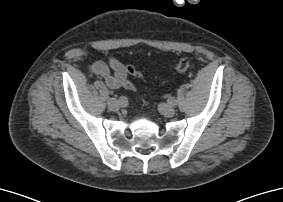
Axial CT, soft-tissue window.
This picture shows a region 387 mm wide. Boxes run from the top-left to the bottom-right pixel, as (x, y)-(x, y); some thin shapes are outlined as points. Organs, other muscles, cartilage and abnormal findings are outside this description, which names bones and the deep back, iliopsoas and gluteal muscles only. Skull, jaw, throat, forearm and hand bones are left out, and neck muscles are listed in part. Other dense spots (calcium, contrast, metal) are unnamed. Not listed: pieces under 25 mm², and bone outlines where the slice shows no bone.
The slice passes through the pelvis.
Structures:
Left ilium: outline (221, 65) (223, 67) (219, 103) (194, 142) (187, 159) (176, 166) (171, 166) (170, 160) (185, 137) (187, 120) (197, 115) (208, 101) (213, 77)
Right ilium: outline (65, 72) (71, 77) (79, 103) (90, 115) (101, 119) (107, 146) (117, 155) (120, 162) (119, 169) (113, 169) (103, 162) (96, 145) (69, 109) (64, 90) (63, 74)
Sacrum: (103, 119)-(186, 169)
Left deep back muscles: (149, 156)-(167, 172)
Right deep back muscles: (123, 159)-(141, 173)
Left gluteus maximus: outline (242, 138) (246, 141) (245, 146) (219, 164) (198, 171) (183, 170) (201, 156) (220, 149) (228, 142)
Right gluteus maximus: outline (46, 141) (63, 144) (88, 156) (105, 168) (105, 173) (95, 175) (80, 169) (56, 153)
Left gluteus medius: outline (238, 77) (244, 79) (250, 87) (250, 114) (247, 125) (234, 135) (208, 147) (195, 148) (203, 134) (225, 113) (232, 101)
Right gluteus medius: outline (42, 79) (49, 81) (51, 101) (58, 114) (70, 128) (83, 133) (94, 145) (94, 150) (81, 149) (62, 138) (46, 135) (34, 127) (32, 88)
Left gluteus minimus: outline (225, 71) (233, 72) (236, 80) (222, 113) (218, 118) (211, 120) (220, 103) (222, 77)
Right gluteus minimus: outline (53, 75) (60, 77) (64, 101) (79, 127) (70, 124) (57, 105) (52, 84)
Left iliopsoas: (177, 61)-(218, 115)
Right iliopsoas: (65, 65)-(107, 114)